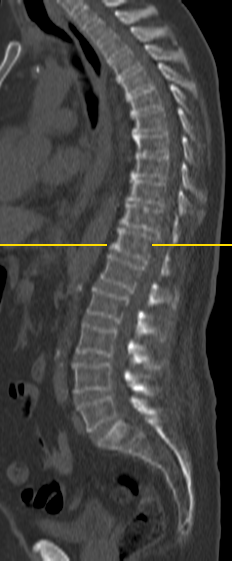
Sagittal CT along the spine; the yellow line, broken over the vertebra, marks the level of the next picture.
The line crosses the T12 vertebral body.
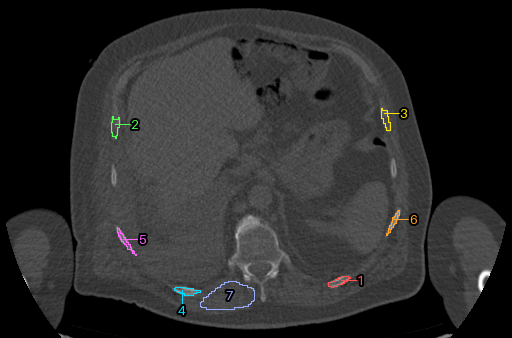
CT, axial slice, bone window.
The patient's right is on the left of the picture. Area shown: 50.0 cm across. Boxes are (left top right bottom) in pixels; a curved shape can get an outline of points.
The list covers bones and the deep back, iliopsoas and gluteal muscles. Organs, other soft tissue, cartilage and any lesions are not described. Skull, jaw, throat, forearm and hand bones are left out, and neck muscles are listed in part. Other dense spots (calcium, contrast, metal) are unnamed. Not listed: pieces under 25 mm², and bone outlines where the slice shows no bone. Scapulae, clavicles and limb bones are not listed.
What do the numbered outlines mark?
1: left 11th rib
2: right 8th rib
3: left 8th rib
4: right 11th rib
5: right 10th rib
6: left 10th rib
7: right deep back muscles
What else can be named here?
Part of T11: (255 278 268 301)
T12 vertebra: (232 215 283 280)
Left 9th rib: (391 159 396 176)
Right 9th rib: (112 165 116 186)
Left deep back muscles: (271 276 320 304)